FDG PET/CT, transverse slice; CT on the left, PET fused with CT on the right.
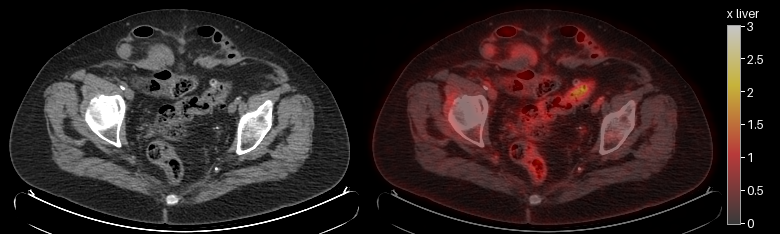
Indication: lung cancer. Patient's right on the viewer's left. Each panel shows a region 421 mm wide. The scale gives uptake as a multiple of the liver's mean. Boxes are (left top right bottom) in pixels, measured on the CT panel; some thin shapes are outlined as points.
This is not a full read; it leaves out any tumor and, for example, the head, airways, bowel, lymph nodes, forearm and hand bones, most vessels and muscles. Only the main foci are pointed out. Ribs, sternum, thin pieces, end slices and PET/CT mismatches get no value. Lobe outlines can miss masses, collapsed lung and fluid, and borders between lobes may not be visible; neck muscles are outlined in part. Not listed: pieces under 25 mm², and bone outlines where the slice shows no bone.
The slice passes through the pelvis.
The left external iliac or femoral artery is at (235 97 240 103). The right external iliac or femoral artery is at (120 83 126 89). Left external iliac or femoral vein at (227 102 236 113). Right external iliac or femoral vein at (124 88 133 100). Left gluteus maximus (195 160 299 201): mean uptake 0.2 times the liver's. The right gluteus maximus is at outline 59,145 124,168 145,181 150,192 141,193 61,167 54,157 55,149, mean uptake 0.2 times the liver's. Left gluteus medius, (268 103 310 159), mean uptake 0.3 times the liver's. The right gluteus medius is at (45 96 75 143), mean uptake 0.3 times the liver's. Left gluteus minimus outline 283,101 291,103 284,128 266,148 256,151 275,124 278,107: mean uptake 0.2 times the liver's. Right gluteus minimus outline 71,97 74,98 79,113 95,135 95,139 83,136 74,127 68,113: mean uptake 0.5 times the liver's. The left iliopsoas is at (238 88 279 113), mean uptake 0.3 times the liver's. Right iliopsoas (82 75 120 95): mean uptake 0.4 times the liver's. The left ilium and acetabulum are at (237 101 272 154), mean uptake 0.4 times the liver's. Right ilium and acetabulum, (87 95 124 146), mean uptake 0.4 times the liver's. The coccyx or lowest sacrum is at (166 195 177 203). Right femur at (90 104 114 125).